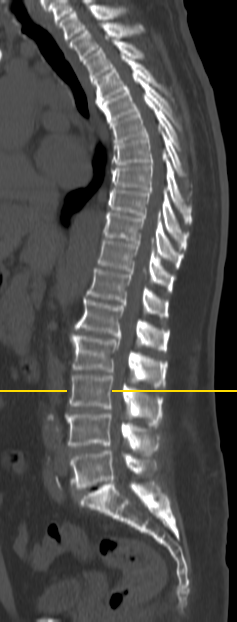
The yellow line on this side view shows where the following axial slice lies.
Level: L3.
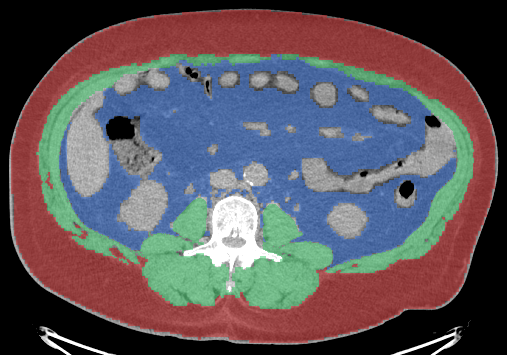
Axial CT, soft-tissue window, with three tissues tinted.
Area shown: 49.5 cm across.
Tissue areas on this L3 slice:
Red: subcutaneous fat, 464 cm²
Blue: visceral fat, 363 cm²
Green: skeletal muscle, 218 cm²